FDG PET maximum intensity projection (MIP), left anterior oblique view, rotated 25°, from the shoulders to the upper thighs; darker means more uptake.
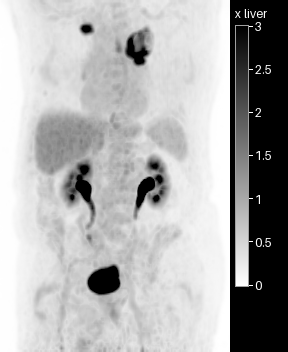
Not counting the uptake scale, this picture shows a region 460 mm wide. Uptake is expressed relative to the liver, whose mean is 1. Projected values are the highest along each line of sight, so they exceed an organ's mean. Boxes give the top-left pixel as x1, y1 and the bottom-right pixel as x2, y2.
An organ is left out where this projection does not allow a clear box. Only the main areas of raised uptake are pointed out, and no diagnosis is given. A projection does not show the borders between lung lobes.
Organs that stand out:
- Liver: x1=34 y1=110 x2=121 y2=182; projected value about 1.2 x the liver's mean
- Spleen: x1=141 y1=115 x2=187 y2=172; projected value about 0.7 x the liver's mean
- Left kidney: x1=135 y1=156 x2=170 y2=210; peak above 3 times the liver's mean, the top of the scale
- Right kidney: x1=59 y1=159 x2=96 y2=210; peak above 3 times the liver's mean, the top of the scale
- Urinary bladder: x1=85 y1=264 x2=123 y2=297; peak above 3 times the liver's mean, the top of the scale
Increased uptake in the left lung field, in or next to the left upper lobe covers x1=124 y1=27 x2=150 y2=65 (peak above 3 times the liver's mean, the top of the scale). Focal uptake in the right lung field, in or next to the right upper lobe, at x1=80 y1=22 x2=94 y2=34: peak above 3 times the liver's mean, the top of the scale. There is a focus of increased uptake in the chest, left of the midline (peak uptake 1.7 times the liver's mean), at x1=115 y1=41 x2=122 y2=52.